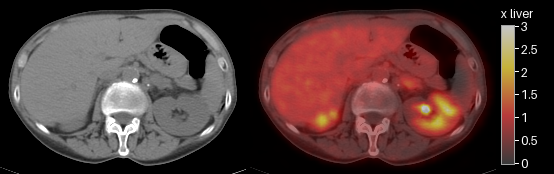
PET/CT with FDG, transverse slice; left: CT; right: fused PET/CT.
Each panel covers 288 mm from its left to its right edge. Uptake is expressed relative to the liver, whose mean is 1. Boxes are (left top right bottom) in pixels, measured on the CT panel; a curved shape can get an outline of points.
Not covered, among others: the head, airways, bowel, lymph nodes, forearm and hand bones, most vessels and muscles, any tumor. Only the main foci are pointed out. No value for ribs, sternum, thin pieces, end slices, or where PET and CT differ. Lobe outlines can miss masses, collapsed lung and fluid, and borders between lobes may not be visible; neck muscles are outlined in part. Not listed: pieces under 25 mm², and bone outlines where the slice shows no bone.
The slice passes through the abdomen.
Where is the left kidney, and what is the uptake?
At (154 95 206 133); mean uptake 1.4 times the liver's.
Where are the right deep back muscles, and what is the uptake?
At (69 133 116 156); mean uptake 0.4 times the liver's.
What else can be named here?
Stomach: (146 42 186 77); mean uptake 0.7 times the liver's
Left deep back muscles: (129 131 175 158); mean uptake 0.3 times the liver's
Spleen: (196 61 223 113)
Vertebrae (parts of two levels): outline 114,83 127,83 137,90 129,90 123,95 116,92 110,95 106,106 115,110 108,115 114,120 107,132 105,129 107,115 102,109 102,104 106,92 and (132 118 139 129) and (110 124 134 155)
Right adrenal gland: (95 81 101 90)
Right psoas: (94 106 99 119)
Liver: (21 18 165 124); mean uptake on this slice 1.0 times the whole liver's mean
Right kidney: (63 123 76 129)
Left psoas: (148 109 151 118)
Inferior vena cava: (99 65 118 78)
Right ribs: (14 87 18 101) and (37 124 48 133)
Aorta: (122 66 139 80)
Left ribs: (226 93 230 108) and (201 127 212 135)
Pancreas: (151 74 168 86) and (139 54 163 73)
On PET there is increased uptake at (170 105 179 113), (181 118 191 126) and (189 101 203 114), in or next to the left kidney (brightest of these: peak above 3 times the liver's mean, the top of the scale). Increased uptake in or close to the right kidney lies at (70 117 75 123); peak uptake 2.2 times the liver's mean.